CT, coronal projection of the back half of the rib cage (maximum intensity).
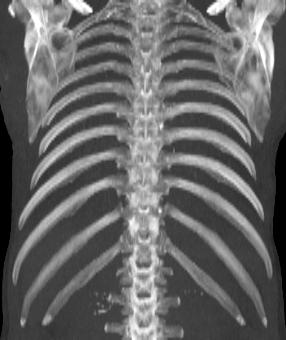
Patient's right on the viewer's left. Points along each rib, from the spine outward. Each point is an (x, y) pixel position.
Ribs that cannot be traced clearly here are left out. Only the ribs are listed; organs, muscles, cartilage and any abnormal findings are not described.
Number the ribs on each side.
Right 1st rib: (121, 5)
Left 1st rib: (180, 7) (199, 13)
Right 2nd rib: (120, 15) (77, 29)
Left 2nd rib: (178, 17) (218, 30)
Right 3rd rib: (118, 30) (98, 30)
Left 3rd rib: (177, 31) (197, 32)
Right 4th rib: (117, 48) (96, 49) (76, 57)
Left 4th rib: (176, 45) (196, 45)
Right 5th rib: (117, 66) (96, 68) (76, 76)
Left 5th rib: (175, 66) (196, 64) (216, 70)
Right 6th rib: (118, 85) (97, 87) (76, 94)
Left 6th rib: (176, 85) (197, 84) (218, 88)
Right 7th rib: (117, 107) (97, 109) (76, 117)
Left 7th rib: (176, 108) (197, 106) (217, 112)
Right 8th rib: (117, 131) (96, 131) (75, 140)
Left 8th rib: (175, 133) (196, 133) (217, 139)
Right 9th rib: (116, 153) (95, 159) (73, 170)
Left 9th rib: (174, 158) (195, 160) (215, 169)
Right 10th rib: (114, 181) (93, 188) (73, 204)
Left 10th rib: (173, 180) (193, 187) (214, 200)
Right 11th rib: (114, 214) (94, 228) (73, 244)
Left 11th rib: (173, 211) (194, 225) (215, 241)
Right 12th rib: (115, 249) (93, 267) (72, 285)
Left 12th rib: (173, 250) (193, 270) (214, 288)